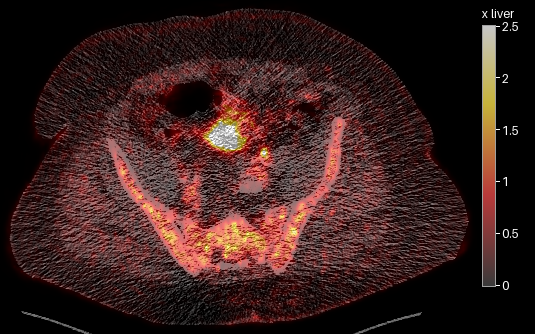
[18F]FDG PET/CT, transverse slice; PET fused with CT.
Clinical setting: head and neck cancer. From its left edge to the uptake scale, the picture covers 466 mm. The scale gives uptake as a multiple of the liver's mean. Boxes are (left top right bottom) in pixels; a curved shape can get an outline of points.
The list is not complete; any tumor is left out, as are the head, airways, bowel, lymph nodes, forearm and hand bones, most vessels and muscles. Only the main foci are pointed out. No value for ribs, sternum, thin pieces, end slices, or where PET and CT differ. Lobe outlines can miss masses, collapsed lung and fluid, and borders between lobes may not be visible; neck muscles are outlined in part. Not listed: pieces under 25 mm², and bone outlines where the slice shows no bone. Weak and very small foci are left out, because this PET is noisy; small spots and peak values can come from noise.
Pelvis.
Left iliac artery: (251 154 271 166). Right iliac artery: (180 170 190 182). Left iliac vein at (237 158 268 183). Right iliac vein at (183 181 197 197). Left deep back muscles: (248 268 261 276). Right deep back muscles: (208 269 227 280). Left gluteus maximus, (299 221 385 270), mean uptake 0.3 times the liver's. Right gluteus maximus, (63 224 179 283), mean uptake 0.3 times the liver's. Left gluteus medius (308 140 385 239): mean uptake 0.3 times the liver's. The right gluteus medius is at outline 83,152 93,161 94,177 103,196 126,217 148,227 159,240 156,245 149,245 110,223 87,225 67,217 61,189 70,164, mean uptake 0.3 times the liver's. The left gluteus minimus is at (337 129 355 186), mean uptake 0.2 times the liver's. Right gluteus minimus, outline 98,146 106,150 120,186 139,209 140,216 121,206 107,193 94,154, mean uptake 0.2 times the liver's. The left iliopsoas is at (271 120 333 197), mean uptake 0.2 times the liver's. Right iliopsoas (117 133 179 202): mean uptake 0.2 times the liver's. Left ilium outline 335,117 345,121 338,175 304,224 287,266 275,273 269,259 280,241 288,207 321,178 334,138 332,121: mean uptake 1.0 times the liver's. Right ilium outline 107,138 120,147 142,185 175,216 187,253 197,265 196,274 187,272 174,260 147,215 126,193 118,178: mean uptake 1.0 times the liver's. Sacrum (177 207 287 270) and (240 184 253 193): mean uptake 1.1 times the liver's.
Further areas of uptake in the abdomen or pelvis: (208 121 239 149); peak over 2.5 x liver, where the scale ends.